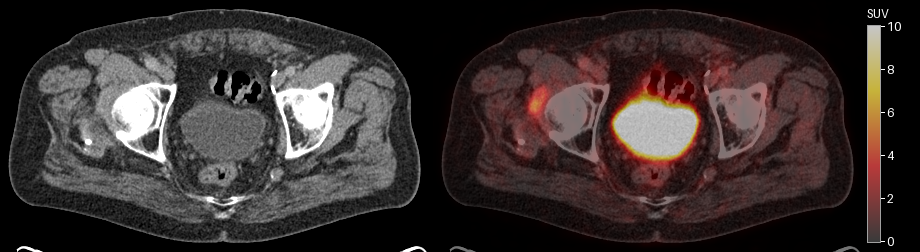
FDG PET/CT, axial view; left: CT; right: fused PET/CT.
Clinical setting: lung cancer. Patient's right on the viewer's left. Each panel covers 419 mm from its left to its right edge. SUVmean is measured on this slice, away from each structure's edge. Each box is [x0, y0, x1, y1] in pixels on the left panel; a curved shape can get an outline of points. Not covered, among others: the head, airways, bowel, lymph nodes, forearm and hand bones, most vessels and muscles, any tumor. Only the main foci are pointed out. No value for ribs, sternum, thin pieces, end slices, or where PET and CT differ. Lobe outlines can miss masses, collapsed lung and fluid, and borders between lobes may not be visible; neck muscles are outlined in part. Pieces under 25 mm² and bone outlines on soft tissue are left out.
The slice passes through the pelvis.
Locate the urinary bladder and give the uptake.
At [180, 101, 264, 141]; peak above SUV 10, the top of the scale.
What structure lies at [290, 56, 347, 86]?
Left iliopsoas, SUVmean 0.9.
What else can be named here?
Right femur: [111, 92, 153, 131]; SUVmean 0.5
Right gluteus medius: [53, 110, 87, 151]; SUVmean 0.7
Coccyx or lowest sacrum: [196, 196, 247, 206] and [218, 212, 226, 217]
Right external iliac or femoral vein: [158, 64, 174, 80]
Left external iliac or femoral artery: [285, 65, 295, 75]
Left gluteus maximus: [244, 155, 392, 220]; SUVmean 0.6
Right gluteus maximus: [45, 153, 197, 220]; SUVmean 0.5
Left gluteus minimus: outline 355,82 360,85 361,94 354,120 340,141 329,151 322,152 322,145 344,104 348,87; SUVmean 0.8
Left ilium and acetabulum: [273, 82, 332, 158]; SUVmean 0.7
Right iliopsoas: [99, 55, 149, 83]; SUVmean 0.7
Right external iliac or femoral artery: [145, 58, 158, 69]
Left gluteus medius: [339, 88, 387, 163]; SUVmean 0.9
Right gluteus minimus: [87, 130, 92, 137]
Left external iliac or femoral vein: [271, 72, 284, 87]
Right ilium and acetabulum: [118, 82, 177, 163]; SUVmean 0.6
Increased uptake in or close to the urinary bladder lies at [178, 88, 266, 161]; peak above SUV 10, the top of the scale.
Further areas of uptake in the abdomen or pelvis: [97, 92, 111, 112]; peak SUV 5.6 in this picture.